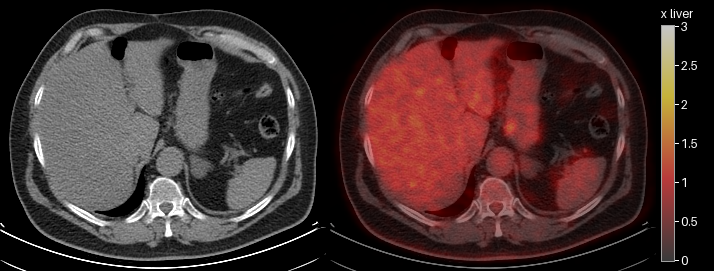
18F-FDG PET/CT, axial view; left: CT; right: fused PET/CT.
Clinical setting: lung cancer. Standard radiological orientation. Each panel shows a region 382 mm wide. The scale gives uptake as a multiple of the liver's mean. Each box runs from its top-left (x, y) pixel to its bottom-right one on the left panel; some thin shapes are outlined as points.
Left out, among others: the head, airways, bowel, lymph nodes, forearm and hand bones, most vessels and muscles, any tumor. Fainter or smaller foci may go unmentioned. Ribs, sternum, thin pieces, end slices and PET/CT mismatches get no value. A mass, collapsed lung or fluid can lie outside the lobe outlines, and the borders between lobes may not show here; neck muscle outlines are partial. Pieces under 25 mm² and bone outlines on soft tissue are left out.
Lower chest and upper abdomen.
Outlined structures:
Left adrenal gland: (193, 157) to (205, 164)
Liver: (39, 40) to (170, 210); here 1.0 times the whole liver's mean
Right lower lobe: outline (142, 175) (144, 181) (142, 197) (132, 210) (116, 216) (104, 213) (120, 207) (132, 197)
Spleen: (226, 157) to (275, 208); mean uptake 0.6 times the liver's
Stomach: (175, 40) to (216, 148); mean uptake 0.7 times the liver's
Aorta: (156, 152) to (181, 175); mean uptake 0.8 times the liver's
Inferior vena cava: (134, 141) to (142, 153)
Portal and splenic vein: (226, 148) to (242, 157) and (127, 106) to (134, 111)
Left deep back muscles: (172, 220) to (220, 240); mean uptake 0.3 times the liver's
Right deep back muscles: (113, 221) to (163, 241); mean uptake 0.3 times the liver's
Vertebrae (parts of two levels): (144, 178) to (186, 222) and (165, 222) to (171, 236)
Right ribs: (35, 86) to (42, 104) and (34, 136) to (43, 165) and (126, 201) to (148, 221) and outline (68, 204) (98, 220) (107, 222) (108, 224) (99, 225) (90, 221) (72, 210) (67, 205)
Left ribs: (287, 89) to (293, 107) and (286, 135) to (294, 158) and outline (268, 197) (271, 197) (269, 201) (256, 212) (238, 221) (231, 220) (241, 216) and (183, 199) to (203, 218)